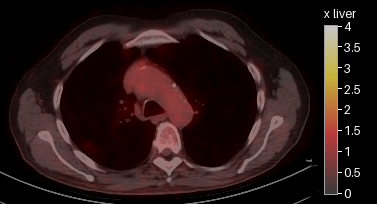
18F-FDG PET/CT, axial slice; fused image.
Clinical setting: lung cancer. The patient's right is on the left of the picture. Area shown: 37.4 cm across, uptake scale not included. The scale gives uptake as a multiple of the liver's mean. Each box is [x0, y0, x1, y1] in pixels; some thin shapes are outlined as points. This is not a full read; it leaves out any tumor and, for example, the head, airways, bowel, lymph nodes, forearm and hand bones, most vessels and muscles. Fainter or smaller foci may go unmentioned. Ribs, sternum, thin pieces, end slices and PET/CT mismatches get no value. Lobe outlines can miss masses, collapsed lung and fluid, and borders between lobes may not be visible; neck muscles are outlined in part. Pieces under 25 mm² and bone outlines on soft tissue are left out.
Thoracic level.
Left lower lobe, [183, 130, 245, 164], mean uptake 0.2 times the liver's. The right lower lobe is at [96, 137, 152, 168]. The left upper lobe is at [148, 36, 255, 137], mean uptake 0.2 times the liver's. Right upper lobe [61, 43, 154, 160]: mean uptake 0.2 times the liver's. Aorta, [134, 66, 193, 127], mean uptake 0.8 times the liver's. The left deep back muscles are at [173, 166, 195, 180], mean uptake 0.4 times the liver's. Right deep back muscles [139, 167, 164, 181]: mean uptake 0.4 times the liver's. The left scapula is at outline 274,116 281,117 282,121 269,132 263,148 239,172 245,160 253,156 262,146 271,119. The right scapula is at outline 41,131 47,131 50,134 56,151 68,164 93,178 90,180 65,164 58,157 51,144 39,136 38,134. The sternum is at [128, 29, 176, 45]. The vertebra is at [155, 123, 180, 152] and [153, 158, 181, 174], mean uptake 0.7 times the liver's. Right ribs at [79, 42, 101, 62] and [54, 85, 61, 108] and [57, 121, 68, 142] and [75, 152, 99, 170]. Left ribs: [200, 33, 226, 49] and [248, 64, 259, 80] and [258, 93, 263, 109] and [248, 121, 259, 144] and [184, 158, 196, 167] and [204, 166, 227, 171].